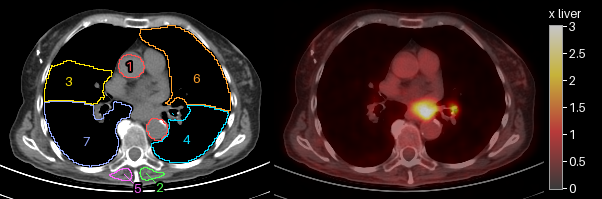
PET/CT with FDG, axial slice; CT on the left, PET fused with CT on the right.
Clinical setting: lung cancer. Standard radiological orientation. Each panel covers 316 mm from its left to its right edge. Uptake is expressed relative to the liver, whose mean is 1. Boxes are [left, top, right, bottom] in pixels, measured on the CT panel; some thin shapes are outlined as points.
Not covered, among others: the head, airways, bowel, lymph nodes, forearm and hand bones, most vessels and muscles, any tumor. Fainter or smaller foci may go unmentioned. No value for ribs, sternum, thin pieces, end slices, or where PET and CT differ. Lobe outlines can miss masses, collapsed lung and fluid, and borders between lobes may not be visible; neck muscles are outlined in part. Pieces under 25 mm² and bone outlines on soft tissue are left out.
The slice passes through the chest.
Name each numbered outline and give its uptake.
1: aorta, about 0.7 x liver
2: left paraspinal muscles
3: middle lobe of the right lung, about 0.2 x liver
4: lower lobe of the left lung, about 0.2 x liver
5: right paraspinal muscles
6: upper lobe of the left lung, about 0.2 x liver
7: lower lobe of the right lung, about 0.2 x liver
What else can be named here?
Upper lobe of the right lung: [51, 24, 138, 71]; about 0.2 x liver
Left atrium: [135, 87, 148, 98]
Pulmonary artery: [144, 50, 164, 76]; about 0.7 x liver
Left scapula: [215, 135, 244, 156]
Right scapula: [23, 137, 54, 160]
Sternum: [124, 18, 148, 27]
Vertebrae (parts of two levels): [110, 123, 160, 171] and [134, 171, 138, 183]
Right ribs: [67, 24, 86, 40] and [42, 65, 48, 82] and [37, 97, 42, 111] and [41, 119, 46, 134] and [51, 142, 62, 159] and [79, 166, 104, 172]
Left ribs: [191, 30, 208, 46] and [223, 68, 229, 81] and [231, 95, 236, 106] and [228, 115, 233, 126] and [214, 132, 223, 149] and [172, 160, 200, 168]
There is a focus of increased uptake in the chest, left of the midline, next to the aorta (peak above the display maximum of 3 x liver), at [137, 99, 164, 118]. Focal uptake in the left lung field, in or next to the lower lobe of the left lung, at [175, 104, 184, 114]: up to 2.4 x liver.